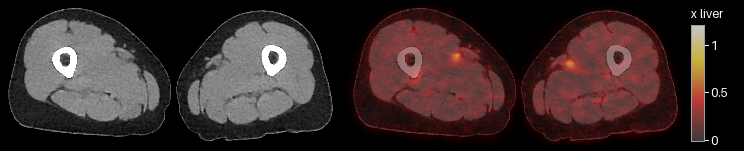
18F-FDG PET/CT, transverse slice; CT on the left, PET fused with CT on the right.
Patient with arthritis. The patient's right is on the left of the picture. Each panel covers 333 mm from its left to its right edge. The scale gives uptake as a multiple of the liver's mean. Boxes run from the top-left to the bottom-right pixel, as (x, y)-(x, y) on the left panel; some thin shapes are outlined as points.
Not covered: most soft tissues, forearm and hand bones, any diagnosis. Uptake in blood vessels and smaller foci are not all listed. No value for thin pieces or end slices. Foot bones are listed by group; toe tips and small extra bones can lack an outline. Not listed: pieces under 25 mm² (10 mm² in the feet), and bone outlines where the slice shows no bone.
Thigh level.
Outlined structures:
- Left femur: (262, 43)-(287, 75); mean uptake 0.1 times the liver's
- Right femur: (53, 45)-(77, 76); mean uptake 0.1 times the liver's